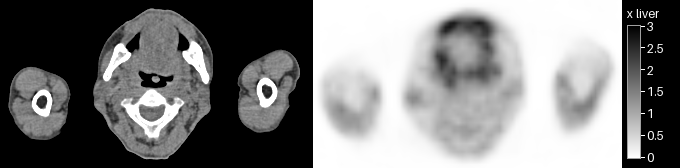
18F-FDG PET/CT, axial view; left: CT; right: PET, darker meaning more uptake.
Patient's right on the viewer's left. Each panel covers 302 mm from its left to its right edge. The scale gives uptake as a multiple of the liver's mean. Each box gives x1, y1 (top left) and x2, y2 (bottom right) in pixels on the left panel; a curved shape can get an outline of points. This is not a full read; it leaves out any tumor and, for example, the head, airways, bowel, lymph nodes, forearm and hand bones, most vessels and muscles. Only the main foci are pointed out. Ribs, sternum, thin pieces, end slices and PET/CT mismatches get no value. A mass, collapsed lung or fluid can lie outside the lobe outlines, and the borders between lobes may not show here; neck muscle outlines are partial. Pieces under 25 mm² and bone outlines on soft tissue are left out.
Level of the upper cervical spine.
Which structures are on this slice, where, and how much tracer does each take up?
| Structure | Location | Uptake |
|---|---|---|
| left humerus | x1=257 y1=77 x2=276 y2=106 | mean uptake 0.5 times the liver's |
| right humerus | x1=32 y1=89 x2=51 y2=115 | mean uptake 0.5 times the liver's |
| cervical vertebra | outline 150,90 163,96 168,105 174,104 174,98 183,101 155,137 150,137 122,104 124,99 130,99 129,103 135,105 | mean uptake 1.0 times the liver's |
Increased uptake at the level of the upper neck, near the midline, in front of the spine covers x1=120 y1=16 x2=187 y2=91 (peak uptake 2.7 times the liver's mean). A focus of increased uptake lies in the left arm or shoulder, at x1=261 y1=97 x2=279 y2=112; peak uptake 1.5 times the liver's mean.